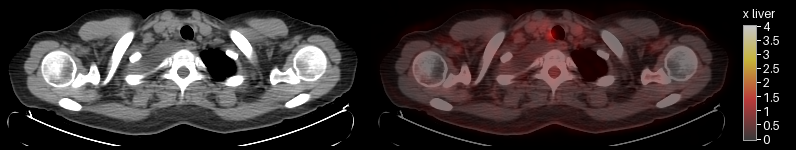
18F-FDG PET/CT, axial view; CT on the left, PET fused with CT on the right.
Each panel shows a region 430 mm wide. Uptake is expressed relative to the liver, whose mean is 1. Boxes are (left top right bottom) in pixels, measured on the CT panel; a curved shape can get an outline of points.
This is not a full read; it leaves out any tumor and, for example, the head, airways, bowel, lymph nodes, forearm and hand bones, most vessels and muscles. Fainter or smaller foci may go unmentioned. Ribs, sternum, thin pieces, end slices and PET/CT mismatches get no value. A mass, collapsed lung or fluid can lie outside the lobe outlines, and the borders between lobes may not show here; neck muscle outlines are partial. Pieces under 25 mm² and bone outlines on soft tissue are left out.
The slice passes through the thoracic inlet.
| Structure | Location | Uptake |
|---|---|---|
| left upper lobe | (202 50 234 79) | - |
| left thyroid lobe | (184 21 196 30) | - |
| right thyroid lobe | (170 21 183 29) | - |
| left deep back muscles | (187 82 210 103) | mean uptake 0.3 times the liver's |
| right deep back muscles | (155 81 178 102) | mean uptake 0.3 times the liver's |
| left clavicle | (232 32 251 57) | - |
| right clavicle | outline 129,33 131,34 130,40 111,77 105,83 104,81 111,69 116,46 | - |
| left humerus | (292 46 326 82) | mean uptake 0.1 times the liver's |
| right humerus | (42 51 77 88) | mean uptake 0.2 times the liver's |
| left scapula | (270 68 300 84) and (287 94 309 106) | mean uptake 0.5 times the liver's |
| right scapula | (70 66 99 87) and (59 98 79 109) | - |
| vertebrae (parts of two levels) | (175 50 192 56) and outline 176,55 189,55 195,70 206,77 205,80 192,80 182,93 174,80 161,77 171,68 | - |
| right ribs | (130 53 140 62) and (152 57 171 72) and (126 74 146 84) | - |
| left ribs | (226 51 237 59) and (195 57 205 68) and (225 76 242 85) | - |
There is a focus of increased uptake in the chest, near the midline, next to the right thyroid lobe (peak uptake 1.5 times the liver's mean), at (178 32 182 37).